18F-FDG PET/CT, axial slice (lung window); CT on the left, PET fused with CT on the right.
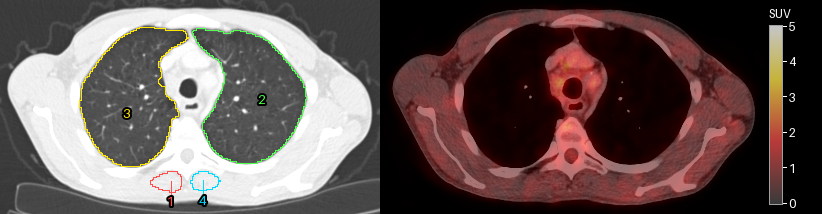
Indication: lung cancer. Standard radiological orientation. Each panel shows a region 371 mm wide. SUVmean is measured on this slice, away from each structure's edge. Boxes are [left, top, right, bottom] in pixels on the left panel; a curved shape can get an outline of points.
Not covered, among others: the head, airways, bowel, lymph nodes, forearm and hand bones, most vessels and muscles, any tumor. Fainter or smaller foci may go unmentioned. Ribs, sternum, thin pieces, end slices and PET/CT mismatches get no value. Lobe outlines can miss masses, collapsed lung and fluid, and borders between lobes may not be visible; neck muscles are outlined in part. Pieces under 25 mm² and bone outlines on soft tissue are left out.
Thoracic level.
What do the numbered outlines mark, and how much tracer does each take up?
1: right deep back muscles, SUVmean 0.9
2: left upper lobe, SUVmean 0.3
3: right upper lobe, SUVmean 0.3
4: left deep back muscles, SUVmean 0.7
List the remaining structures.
Left scapula: outline 338,127 340,133 322,143 318,154 300,176 309,187 291,190 282,184 252,194 254,187 281,180 303,165 315,153 322,131; SUVmean 1.0
Right scapula: outline 35,107 49,109 55,138 79,169 98,183 99,187 81,181 74,164 54,141 47,119 36,113
Sternum: [169, 14, 217, 26]
Vertebrae (parts of two levels): [173, 117, 203, 138] and outline 173,140 198,142 201,155 223,170 216,173 198,167 188,176 172,167 156,172 175,155; SUVmean 1.4
Right ribs: [101, 30, 126, 53] and [72, 85, 78, 112] and [79, 131, 94, 153] and [157, 142, 172, 159] and [107, 167, 145, 176]
Left ribs: [261, 31, 286, 56] and [307, 82, 315, 102] and [295, 117, 308, 139] and outline 203,142 214,154 232,164 272,164 257,172 232,170 206,155 202,151